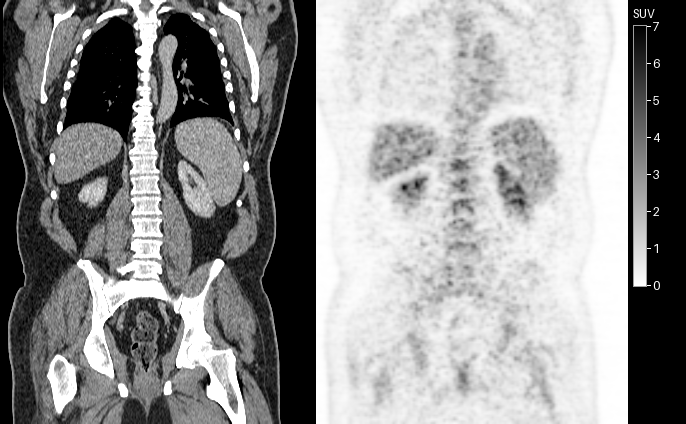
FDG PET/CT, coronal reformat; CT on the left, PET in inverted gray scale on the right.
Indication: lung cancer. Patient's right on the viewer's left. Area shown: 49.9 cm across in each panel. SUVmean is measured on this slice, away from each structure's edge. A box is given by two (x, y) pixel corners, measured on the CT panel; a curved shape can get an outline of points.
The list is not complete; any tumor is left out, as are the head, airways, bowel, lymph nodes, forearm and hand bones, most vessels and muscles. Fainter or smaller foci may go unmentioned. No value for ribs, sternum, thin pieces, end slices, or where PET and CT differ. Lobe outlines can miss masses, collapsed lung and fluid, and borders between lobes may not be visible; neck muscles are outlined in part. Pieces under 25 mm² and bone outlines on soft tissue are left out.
The plane lies in the back part of the trunk.
The left kidney is at (177, 161)-(213, 217), SUVmean 3.8. Right kidney, (79, 178)-(106, 205), SUVmean 3.7. The liver is at (54, 124)-(121, 183), SUVmean 2.6. The left lower lobe is at (171, 54)-(232, 127), SUVmean 0.6. The right lower lobe is at (65, 58)-(135, 140), SUVmean 0.7. Left upper lobe (164, 13)-(221, 82): SUVmean 0.7. Right upper lobe (80, 19)-(134, 70): SUVmean 0.8. Spleen, (174, 118)-(241, 205), SUVmean 2.4. Aorta, (157, 36)-(177, 121), SUVmean 2.3. Right gluteus maximus, (31, 323)-(41, 350), SUVmean 0.6. The left gluteus medius is at (214, 266)-(252, 342), SUVmean 0.6. Right gluteus medius (43, 265)-(85, 359): SUVmean 0.6. Left gluteus minimus outline (208, 298) (212, 298) (213, 302) (213, 325) (225, 341) (224, 346) (220, 346) (208, 333) (204, 313) (202, 312) (204, 302): SUVmean 0.7. The right gluteus minimus is at outline (87, 308) (90, 311) (90, 325) (81, 346) (75, 352) (62, 354) (65, 349) (68, 349) (80, 337). Left iliopsoas, (160, 180)-(204, 292), SUVmean 1.0. Right psoas, (108, 180)-(129, 262), SUVmean 0.9. The left ilium and acetabulum are at outline (214, 259) (220, 259) (223, 264) (205, 291) (203, 309) (201, 310) (203, 329) (210, 339) (204, 344) (196, 344) (189, 349) (189, 357) (194, 364) (193, 367) (180, 367) (178, 369) (176, 367) (176, 356) (183, 337) (183, 328) (185, 327) (183, 317) (179, 312) (181, 302) (183, 296) (196, 295) (204, 286) (209, 268), SUVmean 1.6. Left inferior pubic (ischiopubic) ramus and ischium, (163, 381)-(170, 395), SUVmean 1.5. Right ilium and acetabulum (77, 259)-(114, 378): SUVmean 1.6. Right inferior pubic (ischiopubic) ramus and ischium at (118, 383)-(126, 397). Sacrum, (104, 278)-(177, 312), SUVmean 2.0. The left femur is at (187, 341)-(245, 423), SUVmean 1.4. The right femur is at (48, 355)-(75, 412), SUVmean 1.4. Left scapula outline (219, 2) (222, 2) (226, 8) (237, 9) (246, 42) (254, 54) (258, 73) (255, 100) (252, 100) (251, 69) (239, 24) (221, 12): SUVmean 1.0. Right scapula, outline (73, 8) (70, 16) (58, 22) (53, 30) (43, 83) (43, 91) (46, 98) (45, 102) (41, 102) (41, 83) (46, 53) (54, 25) (55, 11) (67, 11), SUVmean 0.8. The vertebrae (parts of 17 levels) are at (122, 0)-(140, 8) and (151, 0)-(166, 5) and (134, 6)-(157, 23) and (139, 24)-(156, 37) and (137, 38)-(154, 50) and (136, 51)-(152, 63) and (136, 64)-(150, 76) and (140, 77)-(149, 89) and (136, 92)-(151, 104) and (135, 107)-(152, 119) and (133, 122)-(154, 136) and (130, 139)-(156, 153) and (129, 158)-(158, 173) and (131, 176)-(159, 192) and (131, 197)-(160, 213) and (132, 218)-(161, 235) and (130, 238)-(160, 258) and (117, 261)-(161, 277), SUVmean 2.6 outside the focus. The right ribs are at outline (113, 9) (126, 9) (126, 12) (123, 14) (112, 14) (111, 16) (107, 16) (106, 18) (103, 18) (97, 22) (97, 19) (100, 15) (107, 13) (108, 11) (112, 11) and (134, 23)-(137, 29) and (83, 30)-(90, 38) and (76, 45)-(81, 52) and (71, 60)-(76, 67) and (68, 71)-(73, 78) and (63, 83)-(69, 89) and (61, 98)-(64, 108) and (57, 122)-(61, 134) and (49, 154)-(54, 164) and (51, 189)-(55, 198). The left ribs are at (158, 6)-(168, 12) and (192, 13)-(203, 20) and (209, 28)-(215, 35) and (218, 43)-(222, 52) and (221, 58)-(226, 67) and (223, 71)-(229, 78) and (226, 83)-(231, 91) and (230, 101)-(234, 112) and (235, 129)-(238, 140) and (244, 161)-(248, 172) and (236, 199)-(240, 205).
On PET there is increased uptake at (182, 165)-(190, 183), (186, 184)-(207, 196) and (194, 197)-(208, 207), in or next to the left kidney (highest among them: peak SUV 6.3 in this picture). Increased uptake in or close to the right kidney lies at (85, 184)-(92, 190), (91, 193)-(94, 196) and (97, 178)-(109, 188); highest among them: peak SUV 6.6 in this picture.
There is a focus of increased uptake in the spine (peak SUV 4.9 in this picture), at (136, 159)-(148, 168).